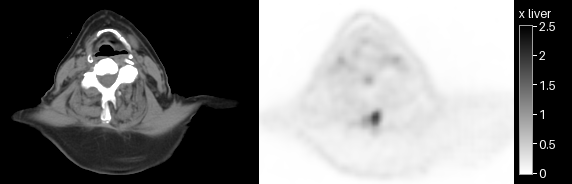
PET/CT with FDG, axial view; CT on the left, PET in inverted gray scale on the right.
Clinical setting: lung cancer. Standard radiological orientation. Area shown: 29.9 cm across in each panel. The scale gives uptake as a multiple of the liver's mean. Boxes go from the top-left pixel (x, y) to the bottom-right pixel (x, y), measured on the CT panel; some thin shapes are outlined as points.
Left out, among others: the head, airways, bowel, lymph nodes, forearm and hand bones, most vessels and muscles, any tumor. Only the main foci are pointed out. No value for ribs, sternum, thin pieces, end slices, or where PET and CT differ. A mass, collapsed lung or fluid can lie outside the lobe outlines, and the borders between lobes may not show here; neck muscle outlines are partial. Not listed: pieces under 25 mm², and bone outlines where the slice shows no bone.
Middle of the neck.
Outlined structures:
- Cervical vertebrae (parts of three levels): (96, 58) to (116, 73) and (126, 66) to (136, 76) and outline (95, 66) (101, 74) (96, 73) (94, 76) (106, 89) (116, 82) (122, 69) (133, 72) (130, 81) (122, 81) (116, 86) (114, 100) (108, 99) (105, 107) (102, 105) (103, 95) (95, 86) (82, 85) (84, 74) (92, 73) and (101, 110) to (109, 119)
A focus of increased uptake lies in the middle of the neck, near the midline, next to the spine, at (112, 113) to (119, 122); peak uptake 1.8 times the liver's mean.